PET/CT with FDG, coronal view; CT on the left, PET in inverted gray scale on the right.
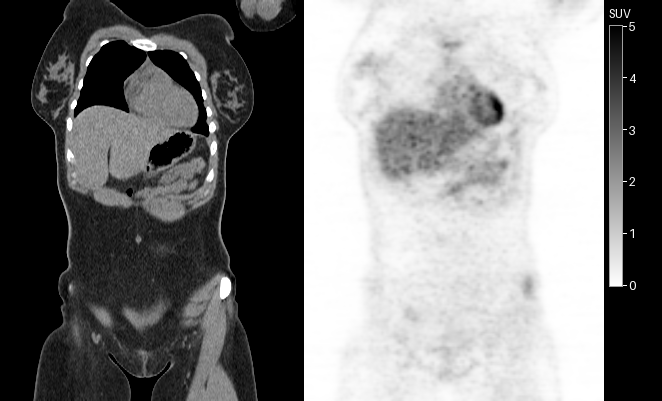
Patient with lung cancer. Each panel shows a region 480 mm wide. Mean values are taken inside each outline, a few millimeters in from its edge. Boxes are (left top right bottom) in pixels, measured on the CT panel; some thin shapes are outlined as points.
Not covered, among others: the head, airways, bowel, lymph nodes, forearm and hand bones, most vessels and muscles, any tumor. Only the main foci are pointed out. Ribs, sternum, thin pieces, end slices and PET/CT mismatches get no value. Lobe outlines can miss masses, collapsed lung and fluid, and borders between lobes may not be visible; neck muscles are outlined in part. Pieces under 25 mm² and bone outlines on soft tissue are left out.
The plane lies in the front part of the trunk.
Liver, (72 107 175 186), SUVmean about 2.4. Right middle lobe, (75 69 131 115), SUVmean about 0.6. Left upper lobe outline 155,51 175,52 186,62 199,86 201,106 205,114 204,125 207,127 207,132 202,134 192,130 198,121 200,113 195,97 183,85 173,80 165,70 153,63 148,52: SUVmean about 0.6. Right upper lobe (87 41 144 70): SUVmean about 0.5. Stomach (141 131 195 175): SUVmean about 1.4. The myocardium is at (166 88 197 126), SUVmean about 2.9. Left ventricle (173 96 192 125): SUVmean about 2.9. The right ventricle is at (133 69 175 125), SUVmean about 1.8. Left iliopsoas: (204 311 204 327). Left ilium (220 277 229 297): SUVmean about 1.7. The sternum is at (133 39 155 50). The right ribs are at (100 41 108 46) and (86 56 92 66) and (79 81 83 89) and (71 101 76 108) and (68 118 71 130) and (68 150 72 160). The left ribs are at (179 52 186 57) and (194 71 199 80) and (202 90 204 98) and (206 107 210 115) and (208 124 214 132) and (210 142 215 153) and (206 171 212 179).